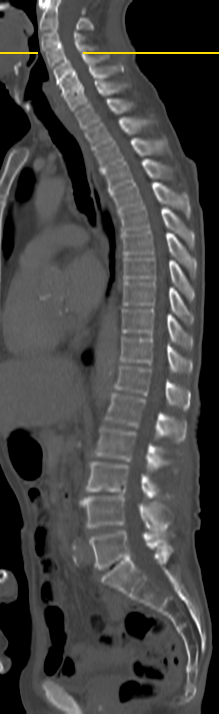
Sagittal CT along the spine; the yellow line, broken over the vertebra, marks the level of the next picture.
The line crosses the C4 vertebral body.
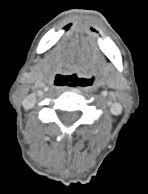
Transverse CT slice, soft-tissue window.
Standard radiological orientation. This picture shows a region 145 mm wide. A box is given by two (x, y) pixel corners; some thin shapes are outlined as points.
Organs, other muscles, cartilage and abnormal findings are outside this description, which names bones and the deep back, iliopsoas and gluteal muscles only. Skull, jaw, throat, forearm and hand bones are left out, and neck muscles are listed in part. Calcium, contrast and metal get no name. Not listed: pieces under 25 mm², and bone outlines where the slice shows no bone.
| Structure | Location |
|---|---|
| C4 | (54, 93)-(100, 133) and (40, 110)-(60, 124) and (40, 99)-(50, 104) |
| part of C5 | (40, 108)-(50, 113) |